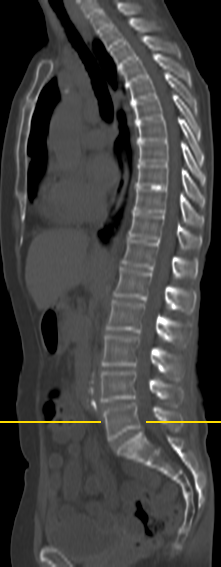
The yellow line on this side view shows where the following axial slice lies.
Level: L5.
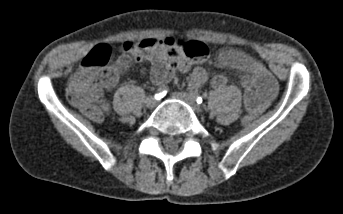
Axial CT, soft-tissue window.
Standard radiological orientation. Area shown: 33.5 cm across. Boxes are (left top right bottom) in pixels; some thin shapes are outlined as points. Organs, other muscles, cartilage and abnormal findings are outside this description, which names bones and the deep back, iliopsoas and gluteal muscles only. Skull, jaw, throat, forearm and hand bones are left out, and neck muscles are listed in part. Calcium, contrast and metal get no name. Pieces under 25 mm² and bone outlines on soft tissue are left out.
Anatomy:
- L5 vertebra: (138 100 208 136) and outline 152,140 156,141 157,148 163,155 177,157 183,153 187,143 197,154 175,160 171,166 172,177 167,179 164,161 154,154 143,153 144,147
- Left ilium: outline 295,61 302,63 308,72 306,93 280,122 252,144 237,164 234,174 226,179 218,164 233,141 249,134 277,113 286,97 290,67
- Right ilium: outline 41,75 48,75 55,97 63,108 108,146 114,157 109,169 104,168 81,138 40,99 38,81
- Sacrum: (212 143 217 149)
- Left deep back muscles: (177 160 217 193)
- Right deep back muscles: (117 152 163 191)
- Left gluteus medius: outline 300,101 305,101 305,113 293,134 262,159 244,165 243,160 250,150
- Right gluteus medius: outline 50,114 79,137 88,147 91,156 78,153 56,133 50,122
- Left psoas: (207 87 239 122)
- Left iliacus: (237 109 276 136)
- Right psoas: (113 84 145 117)